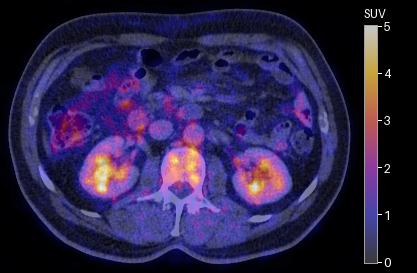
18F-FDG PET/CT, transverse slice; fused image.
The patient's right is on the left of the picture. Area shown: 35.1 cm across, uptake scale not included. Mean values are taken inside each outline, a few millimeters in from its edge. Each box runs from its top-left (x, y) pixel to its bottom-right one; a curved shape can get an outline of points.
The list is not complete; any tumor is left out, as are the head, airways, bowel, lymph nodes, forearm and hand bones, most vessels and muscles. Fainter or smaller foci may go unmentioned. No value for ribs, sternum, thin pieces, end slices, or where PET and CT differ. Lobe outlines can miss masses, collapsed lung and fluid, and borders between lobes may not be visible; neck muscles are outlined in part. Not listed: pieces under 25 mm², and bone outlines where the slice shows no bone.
Abdomen.
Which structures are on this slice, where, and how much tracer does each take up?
On this slice:
Left kidney: (233, 147) to (291, 203); SUVmean about 2.4
Right kidney: (79, 136) to (138, 197); SUVmean about 2.8
Liver: (44, 136) to (49, 152)
Pancreas: (147, 93) to (171, 109)
Aorta: (184, 124) to (203, 144); SUVmean about 1.9
Inferior vena cava: (150, 119) to (172, 138); SUVmean about 1.5
Left deep back muscles: (182, 210) to (244, 245); SUVmean about 1.0
Right deep back muscles: (110, 204) to (172, 240); SUVmean about 0.8
Left psoas: (208, 158) to (224, 195); SUVmean about 0.7
Right psoas: (139, 156) to (158, 189); SUVmean about 0.8
Vertebra: outline (182, 147) (195, 150) (203, 158) (204, 177) (200, 192) (217, 209) (207, 206) (193, 209) (187, 201) (181, 205) (178, 234) (173, 235) (175, 202) (165, 201) (163, 197) (160, 200) (139, 198) (154, 195) (161, 189) (164, 183) (162, 161) (170, 150); SUVmean about 2.6
Right ribs: (39, 165) to (52, 189) and (81, 210) to (98, 215)
Left ribs: (299, 178) to (317, 200) and (250, 215) to (271, 220)
Increased uptake in or close to the left kidney lies at (250, 180) to (259, 191); peak over SUV 5, where the scale ends. On PET there is increased uptake at (95, 159) to (108, 191), in or next to the right kidney (peak over SUV 5, where the scale ends).